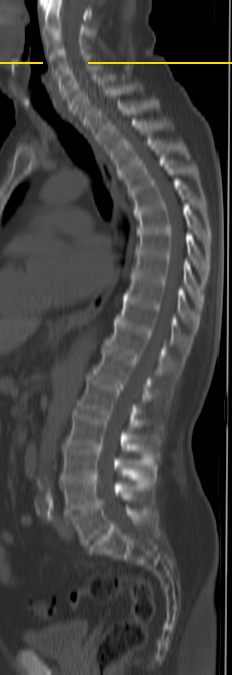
The yellow line on this side view shows where the following axial slice lies.
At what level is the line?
The line crosses the C4 vertebral body.
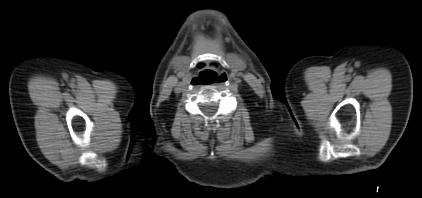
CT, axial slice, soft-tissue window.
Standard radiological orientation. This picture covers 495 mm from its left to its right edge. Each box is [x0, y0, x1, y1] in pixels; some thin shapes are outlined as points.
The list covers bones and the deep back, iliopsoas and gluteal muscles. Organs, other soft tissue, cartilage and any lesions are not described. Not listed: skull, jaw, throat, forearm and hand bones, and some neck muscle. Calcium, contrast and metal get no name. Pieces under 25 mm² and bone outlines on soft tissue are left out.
Labeled structures:
- C4 vertebra: [186, 87, 235, 118]
- Left clavicle: [321, 143, 330, 158]
- Left humerus: [330, 98, 359, 141]
- Right humerus: [67, 108, 92, 146] and [85, 152, 90, 155]
- Left scapula: [329, 139, 358, 156]
- Right scapula: [82, 155, 92, 161]